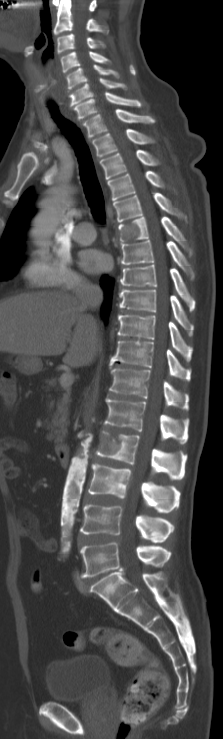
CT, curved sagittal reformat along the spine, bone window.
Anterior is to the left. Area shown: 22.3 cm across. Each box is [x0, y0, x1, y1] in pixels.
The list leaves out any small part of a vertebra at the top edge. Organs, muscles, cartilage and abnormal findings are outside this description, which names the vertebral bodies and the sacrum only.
Vertebral bodies, top to bottom:
C2: [54, 0, 71, 33] (cut by the top edge)
C3: [57, 36, 73, 51]
C4: [62, 54, 76, 69]
C5: [67, 70, 83, 86]
C6: [70, 88, 88, 102]
C7: [76, 100, 95, 116]
T1: [85, 116, 105, 135]
T2: [95, 135, 114, 156]
T3: [102, 155, 124, 176]
T4: [110, 176, 133, 198]
T5: [114, 197, 141, 219]
T6: [120, 219, 147, 240]
T7: [123, 241, 153, 263]
T8: [123, 266, 155, 285]
T9: [122, 290, 155, 311]
T10: [119, 315, 155, 338]
T11: [115, 342, 153, 364]
T12: [112, 369, 148, 396]
L1: [108, 400, 145, 429]
L2: [98, 432, 138, 462]
L3: [90, 465, 129, 497]
L4: [82, 505, 121, 534]
L5: [82, 543, 118, 576]
Sacrum and coccyx: [90, 568, 195, 725]